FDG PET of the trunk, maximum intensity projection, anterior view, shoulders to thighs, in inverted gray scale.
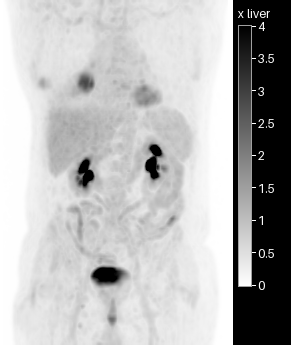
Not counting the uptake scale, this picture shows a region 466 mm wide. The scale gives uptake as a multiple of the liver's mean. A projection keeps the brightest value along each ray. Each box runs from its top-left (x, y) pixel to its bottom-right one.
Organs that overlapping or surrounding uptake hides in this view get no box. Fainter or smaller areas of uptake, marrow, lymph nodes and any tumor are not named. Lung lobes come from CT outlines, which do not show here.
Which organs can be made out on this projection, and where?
Organs that stand out:
Heart: (84, 72) to (164, 114); peak uptake 2.0 times the liver's mean
Liver: (45, 104) to (134, 178); projected value about 1.1 x the liver's mean
Spleen: (141, 105) to (191, 165); projected value about 0.8 x the liver's mean
Left kidney: (137, 132) to (172, 193); peak above 4 times the liver's mean, the top of the scale
Right kidney: (65, 152) to (99, 198); peak above 4 times the liver's mean, the top of the scale
Urinary bladder: (88, 264) to (133, 298); peak above 4 times the liver's mean, the top of the scale
Focal uptake in the chest, right of the midline, at (75, 72) to (95, 93): peak uptake 2.9 times the liver's mean.
Further areas of uptake project over the abdomen or pelvis at (108, 317) to (114, 323); peak uptake 2.3 times the liver's mean.